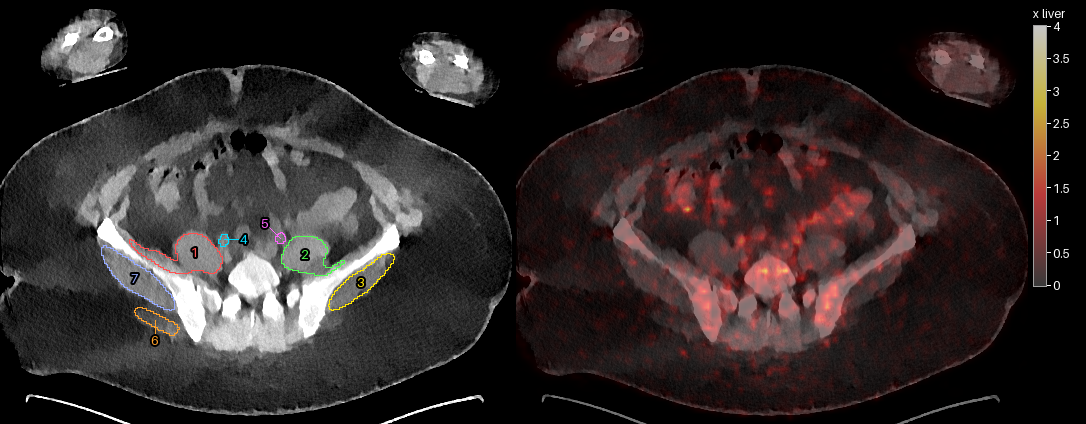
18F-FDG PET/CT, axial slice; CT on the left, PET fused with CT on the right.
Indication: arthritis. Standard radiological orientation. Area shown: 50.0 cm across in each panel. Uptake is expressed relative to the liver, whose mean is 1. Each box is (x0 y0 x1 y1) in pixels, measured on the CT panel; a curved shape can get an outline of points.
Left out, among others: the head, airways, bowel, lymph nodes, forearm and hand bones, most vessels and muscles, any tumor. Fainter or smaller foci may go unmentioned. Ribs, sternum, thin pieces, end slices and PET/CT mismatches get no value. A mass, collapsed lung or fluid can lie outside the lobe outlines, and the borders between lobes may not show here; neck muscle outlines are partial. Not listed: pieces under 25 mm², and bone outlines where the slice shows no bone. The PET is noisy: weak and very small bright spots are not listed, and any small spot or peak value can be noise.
Pelvis.
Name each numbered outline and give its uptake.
1: right iliopsoas, mean uptake 0.3 times the liver's
2: left iliopsoas, mean uptake 0.4 times the liver's
3: left gluteus medius, mean uptake 0.2 times the liver's
4: right iliac artery
5: left iliac artery
6: right gluteus maximus, mean uptake 0.2 times the liver's
7: right gluteus medius, mean uptake 0.3 times the liver's
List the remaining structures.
Left iliac vein: (257 242 276 258)
Right iliac vein: (218 247 230 261)
Left deep back muscles: (257 317 299 349); mean uptake 0.2 times the liver's
Right deep back muscles: (208 316 247 349); mean uptake 0.3 times the liver's
Left ilium: outline 391,224 398,227 400,245 382,252 369,265 336,285 327,296 317,331 305,338 298,318 299,305 308,284 329,278 356,259 363,258 381,242; mean uptake 0.8 times the liver's
Right ilium: outline 106,216 126,245 141,258 151,261 167,275 191,278 192,291 205,318 200,340 193,341 187,334 172,292 163,279 96,234 96,227; mean uptake 0.8 times the liver's
Sacrum: (196 281 238 314) and (285 286 301 308); mean uptake 0.8 times the liver's
Vertebra: (229 258 277 295) and (264 304 275 317); mean uptake 1.2 times the liver's